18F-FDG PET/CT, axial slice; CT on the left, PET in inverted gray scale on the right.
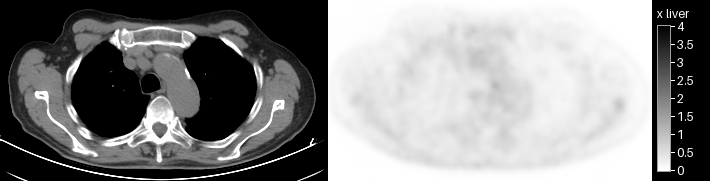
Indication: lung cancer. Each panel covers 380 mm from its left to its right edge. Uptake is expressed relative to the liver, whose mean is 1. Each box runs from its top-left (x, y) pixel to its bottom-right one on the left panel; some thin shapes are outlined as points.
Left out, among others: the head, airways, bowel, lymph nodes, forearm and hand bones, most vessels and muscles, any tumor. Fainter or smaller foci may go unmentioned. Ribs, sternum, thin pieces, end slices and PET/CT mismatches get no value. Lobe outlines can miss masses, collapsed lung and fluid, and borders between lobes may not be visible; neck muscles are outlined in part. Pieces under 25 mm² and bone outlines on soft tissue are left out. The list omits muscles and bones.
Thoracic level.
| Structure | Location | Uptake |
|---|---|---|
| left upper lobe | (184, 37) to (256, 140) | mean uptake 0.2 times the liver's |
| right upper lobe | (71, 42) to (147, 136) | mean uptake 0.4 times the liver's |
| aorta | (153, 55) to (199, 117) | mean uptake 0.7 times the liver's |